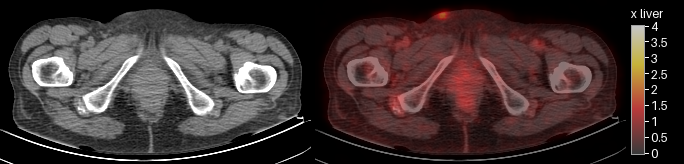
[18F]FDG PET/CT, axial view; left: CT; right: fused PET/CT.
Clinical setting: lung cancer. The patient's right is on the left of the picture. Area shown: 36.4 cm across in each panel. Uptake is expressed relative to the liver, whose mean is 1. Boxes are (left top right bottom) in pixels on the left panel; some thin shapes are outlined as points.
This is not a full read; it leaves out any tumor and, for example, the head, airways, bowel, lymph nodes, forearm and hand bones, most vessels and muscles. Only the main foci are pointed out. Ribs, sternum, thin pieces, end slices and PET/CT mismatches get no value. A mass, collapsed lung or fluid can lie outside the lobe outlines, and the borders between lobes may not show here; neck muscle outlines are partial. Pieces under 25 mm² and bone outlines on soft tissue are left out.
The slice passes through the pelvis.
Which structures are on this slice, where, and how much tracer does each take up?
The left gluteus maximus is at (181 100 266 135), mean uptake 0.3 times the liver's. Right gluteus maximus, (44 100 122 137), mean uptake 0.4 times the liver's. Left iliopsoas at (232 50 249 64). Right iliopsoas: (59 49 73 61). The left inferior pubic (ischiopubic) ramus and ischium are at outline 162,54 178,65 192,86 211,99 213,105 208,112 194,112 185,90, mean uptake 0.3 times the liver's. Right inferior pubic (ischiopubic) ramus and ischium outline 136,55 137,59 111,92 104,110 83,111 83,96 108,83 125,61: mean uptake 0.5 times the liver's. Left femur (236 62 276 92): mean uptake 0.4 times the liver's. The right femur is at (32 57 72 86), mean uptake 0.5 times the liver's.